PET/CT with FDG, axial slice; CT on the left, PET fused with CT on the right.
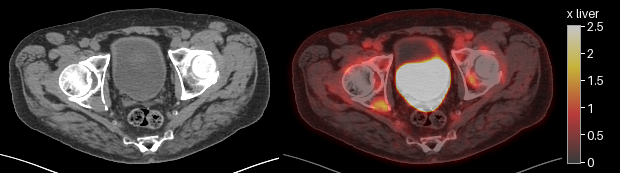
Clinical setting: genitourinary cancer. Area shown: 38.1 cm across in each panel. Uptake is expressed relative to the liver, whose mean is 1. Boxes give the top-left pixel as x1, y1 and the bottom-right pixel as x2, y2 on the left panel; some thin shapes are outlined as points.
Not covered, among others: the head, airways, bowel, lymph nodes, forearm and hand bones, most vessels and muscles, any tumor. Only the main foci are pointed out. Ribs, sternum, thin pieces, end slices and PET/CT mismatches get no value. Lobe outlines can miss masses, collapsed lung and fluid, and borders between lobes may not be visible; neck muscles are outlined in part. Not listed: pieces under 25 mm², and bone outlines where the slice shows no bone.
Pelvic level.
| Structure | Location | Uptake |
|---|---|---|
| urinary bladder | x1=111 y1=37 x2=165 y2=95 | peak above 2.5 times the liver's mean, the top of the scale |
| left external iliac or femoral artery | x1=182 y1=30 x2=189 y2=38 | - |
| right femoral artery | x1=80 y1=39 x2=87 y2=46 | - |
| left external iliac or femoral vein | x1=171 y1=36 x2=181 y2=47 | - |
| right external iliac or femoral vein | x1=90 y1=41 x2=98 y2=50 | - |
| left gluteus maximus | x1=174 y1=97 x2=246 y2=147 | mean uptake 0.2 times the liver's |
| right gluteus maximus | x1=36 y1=109 x2=124 y2=152 | mean uptake 0.2 times the liver's |
| left gluteus medius | x1=220 y1=51 x2=252 y2=98 | mean uptake 0.3 times the liver's |
| right gluteus medius | x1=25 y1=71 x2=55 y2=108 | mean uptake 0.3 times the liver's |
| left gluteus minimus | outline 231,45 233,47 231,72 225,84 218,90 210,92 222,73 228,55 227,48 | mean uptake 0.3 times the liver's |
| right gluteus minimus | outline 45,81 48,81 59,91 68,102 60,100 50,94 45,88 | - |
| left iliopsoas | x1=187 y1=29 x2=219 y2=47 | mean uptake 0.3 times the liver's |
| right iliopsoas | x1=59 y1=45 x2=82 y2=57 | mean uptake 0.3 times the liver's |
| left ilium and acetabulum | x1=167 y1=47 x2=218 y2=99 | mean uptake 0.5 times the liver's |
| right ilium, acetabulum and superior pubic ramus | x1=70 y1=54 x2=109 y2=110 | mean uptake 0.6 times the liver's |
| sacrum | outline 167,131 172,132 172,137 165,138 154,151 150,149 153,145 150,142 144,144 144,147 148,149 143,152 136,144 124,142 125,137 136,141 139,137 159,136 161,140 | mean uptake 0.3 times the liver's |
| left femur | x1=192 y1=54 x2=217 y2=78 | mean uptake 0.2 times the liver's |
| right femur | x1=58 y1=63 x2=91 y2=96 | mean uptake 0.2 times the liver's |
On PET there is increased uptake at x1=113 y1=58 x2=167 y2=111, in or next to the urinary bladder (peak above 2.5 times the liver's mean, the top of the scale).